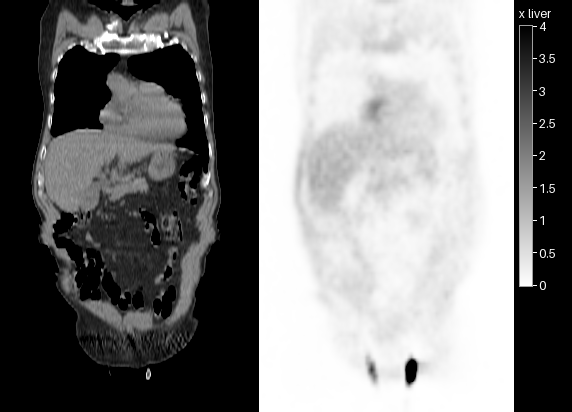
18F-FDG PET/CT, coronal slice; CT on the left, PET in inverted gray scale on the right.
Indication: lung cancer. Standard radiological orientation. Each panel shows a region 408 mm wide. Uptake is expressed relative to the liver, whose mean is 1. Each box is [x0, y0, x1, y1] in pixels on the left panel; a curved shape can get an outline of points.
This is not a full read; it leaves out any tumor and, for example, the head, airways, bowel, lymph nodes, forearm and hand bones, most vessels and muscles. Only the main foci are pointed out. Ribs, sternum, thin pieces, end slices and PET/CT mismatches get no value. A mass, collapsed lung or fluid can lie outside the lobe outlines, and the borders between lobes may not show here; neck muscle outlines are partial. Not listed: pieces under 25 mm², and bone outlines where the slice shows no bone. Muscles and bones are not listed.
The plane lies in the front part of the trunk.
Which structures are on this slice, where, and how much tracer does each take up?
| Structure | Location | Uptake |
|---|---|---|
| gallbladder | [80, 184, 98, 208] | mean uptake 0.3 times the liver's |
| liver | [45, 131, 172, 211] | mean uptake on this slice 1.0 times the whole liver's mean |
| left lower lobe | outline 185,137 186,140 202,140 203,144 207,144 208,161 206,171 199,152 189,149 188,146 179,146 178,140 184,140 | - |
| right middle lobe | [51, 81, 109, 133] | mean uptake 0.2 times the liver's |
| left upper lobe | outline 176,44 192,59 195,77 198,81 199,96 201,97 201,114 206,143 203,143 202,139 186,139 189,122 182,97 173,96 162,83 157,83 156,80 144,80 143,77 138,77 137,74 133,74 130,71 128,65 129,59 132,59 133,56 155,53 156,50 175,47 | mean uptake 0.1 times the liver's |
| right upper lobe | [56, 47, 118, 90] | mean uptake 0.2 times the liver's |
| pancreas | [110, 178, 148, 199] | mean uptake 0.8 times the liver's |
| stomach | [148, 150, 175, 180] | mean uptake 0.6 times the liver's |
| myocardium | [149, 100, 187, 139] | mean uptake 0.5 times the liver's |
| right atrium | [100, 97, 126, 130] | mean uptake 1.3 times the liver's |
| left ventricle | [159, 106, 182, 133] | mean uptake 0.5 times the liver's |
| right ventricle | [123, 87, 167, 139] | mean uptake 0.7 times the liver's |
| aorta | [108, 75, 132, 99] | mean uptake 0.7 times the liver's |
| pulmonary artery | [138, 81, 154, 93] | - |
Further areas of uptake in the abdomen or pelvis: [146, 359, 158, 383] and [110, 365, 115, 377]; brightest of these: peak above 4 times the liver's mean, the top of the scale.